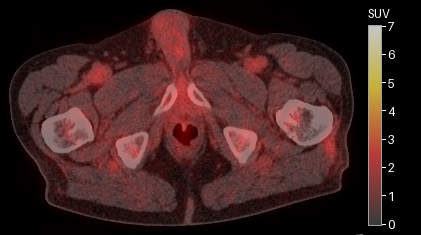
PET/CT with FDG, axial slice; PET fused with CT.
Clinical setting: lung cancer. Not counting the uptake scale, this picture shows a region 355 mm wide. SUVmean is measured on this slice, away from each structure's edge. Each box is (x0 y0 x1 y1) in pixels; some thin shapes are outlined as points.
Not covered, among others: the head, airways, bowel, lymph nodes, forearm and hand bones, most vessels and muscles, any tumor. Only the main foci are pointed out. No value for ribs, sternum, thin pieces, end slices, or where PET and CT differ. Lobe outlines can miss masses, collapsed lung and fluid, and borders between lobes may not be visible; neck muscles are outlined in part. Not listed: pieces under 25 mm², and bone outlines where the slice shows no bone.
Pelvis.
Left gluteus maximus (205 147 333 207): mean SUV 0.8. The right gluteus maximus is at (63 165 171 209), mean SUV 0.8. Left iliopsoas muscle, (271 79 294 101), mean SUV 1.0. Right iliopsoas muscle, (71 91 90 110), mean SUV 0.8. Left ischium, (223 127 256 163), mean SUV 1.6. Left pubis: (188 82 210 110). Right ischium (115 131 148 167): mean SUV 1.4. Right pubis at (154 84 176 115). Left femur, (276 99 333 145), mean SUV 0.9. Right femur, (41 108 92 152), mean SUV 0.9.